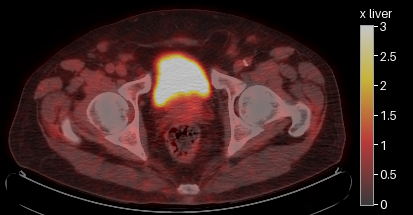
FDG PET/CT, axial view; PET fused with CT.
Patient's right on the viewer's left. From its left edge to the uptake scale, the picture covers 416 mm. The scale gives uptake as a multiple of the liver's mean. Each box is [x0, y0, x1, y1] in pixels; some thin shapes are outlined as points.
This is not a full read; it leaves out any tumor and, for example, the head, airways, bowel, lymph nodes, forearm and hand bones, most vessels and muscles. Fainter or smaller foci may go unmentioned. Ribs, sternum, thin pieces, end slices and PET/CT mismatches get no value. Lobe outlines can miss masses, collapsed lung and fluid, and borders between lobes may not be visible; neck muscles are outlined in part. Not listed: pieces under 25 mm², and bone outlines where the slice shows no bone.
The slice passes through the pelvis.
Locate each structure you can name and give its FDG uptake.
The urinary bladder is at [152, 52, 210, 108], peak above 3 times the liver's mean, the top of the scale. Left femoral artery at [243, 58, 251, 66]. Right femoral artery at [106, 64, 113, 72]. Left femoral vein at [232, 61, 242, 72]. The right femoral vein is at [116, 65, 126, 76]. The left gluteus maximus is at [210, 138, 310, 191], mean uptake 0.3 times the liver's. The right gluteus maximus is at outline 55,143 113,165 148,170 163,180 166,189 144,190 88,175 62,157 55,150, mean uptake 0.4 times the liver's. Right gluteus medius [41, 104, 64, 138]: mean uptake 0.5 times the liver's. Left iliopsoas, [248, 60, 281, 88], mean uptake 0.5 times the liver's. Right iliopsoas, [80, 70, 111, 87], mean uptake 0.6 times the liver's. Left hip bone around the acetabulum outline 213,70 245,84 233,100 233,110 237,116 241,115 262,129 229,156 227,150 231,139 231,125 228,96 222,89 214,86: mean uptake 0.4 times the liver's. Right hip bone around the acetabulum outline 147,75 150,76 149,88 137,100 138,138 145,155 142,159 125,147 109,141 105,136 123,126 132,114 131,104 119,96 118,89: mean uptake 0.6 times the liver's. Coccyx or lowest sacrum at [179, 184, 198, 193]. Left femur [239, 85, 310, 135]: mean uptake 0.2 times the liver's. The right femur is at [86, 92, 128, 134] and [63, 119, 78, 141], mean uptake 0.2 times the liver's.